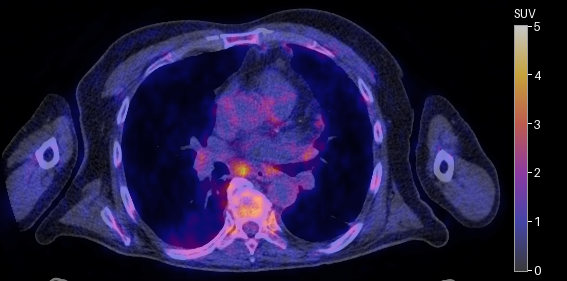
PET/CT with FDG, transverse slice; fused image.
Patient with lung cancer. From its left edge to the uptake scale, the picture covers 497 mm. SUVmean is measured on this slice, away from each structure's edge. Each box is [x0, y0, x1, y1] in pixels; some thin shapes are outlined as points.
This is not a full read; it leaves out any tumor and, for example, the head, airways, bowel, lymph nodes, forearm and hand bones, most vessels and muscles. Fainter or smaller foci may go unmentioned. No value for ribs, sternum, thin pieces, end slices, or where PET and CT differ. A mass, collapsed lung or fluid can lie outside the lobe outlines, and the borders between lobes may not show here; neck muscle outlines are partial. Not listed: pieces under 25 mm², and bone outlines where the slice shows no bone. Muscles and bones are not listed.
Chest.
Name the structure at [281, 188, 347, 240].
Left lower lobe, SUVmean 0.5.
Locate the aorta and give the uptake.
At [231, 95, 265, 128] and [268, 177, 297, 207]; SUVmean 1.4.
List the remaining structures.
Left upper lobe: [292, 46, 371, 222]; SUVmean 0.5
Left atrium: [251, 141, 270, 154]
Right upper lobe: [141, 46, 247, 91]; SUVmean 0.5
Junction of the right ventricular outflow tract and the main pulmonary artery: [258, 72, 296, 119]; SUVmean 1.1
Right atrium: [215, 88, 231, 119]
Right middle lobe: [123, 86, 214, 177]; SUVmean 0.4
Right lower lobe: [127, 166, 228, 247]; SUVmean 0.7
Pulmonary artery: [204, 154, 223, 165]
Focal uptake in the chest, near the midline, at [234, 163, 249, 176]: peak SUV 4.2 in this picture.